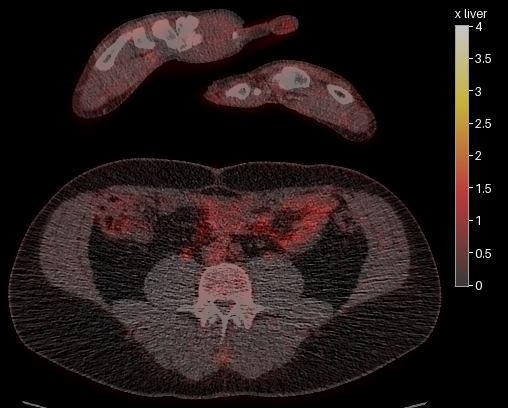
FDG PET/CT, axial slice; fused image.
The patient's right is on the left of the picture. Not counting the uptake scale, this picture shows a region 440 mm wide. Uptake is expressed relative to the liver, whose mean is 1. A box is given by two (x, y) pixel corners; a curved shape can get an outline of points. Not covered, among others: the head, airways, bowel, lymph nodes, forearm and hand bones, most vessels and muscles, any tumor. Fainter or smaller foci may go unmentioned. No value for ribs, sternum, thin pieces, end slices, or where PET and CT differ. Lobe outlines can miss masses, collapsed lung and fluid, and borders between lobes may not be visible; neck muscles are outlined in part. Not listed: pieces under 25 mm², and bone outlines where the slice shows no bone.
Abdomen.
[{"structure": "left common iliac artery", "location": "(230, 243)-(242, 254)"}, {"structure": "right common iliac artery", "location": "(217, 237)-(229, 245)"}, {"structure": "inferior vena cava", "location": "(201, 245)-(221, 259)", "uptake": "mean uptake 0.6 times the liver's"}, {"structure": "left deep back muscles", "location": "(230, 317)-(300, 374)", "uptake": "mean uptake 0.1 times the liver's"}, {"structure": "right deep back muscles", "location": "(140, 318)-(219, 376)", "uptake": "mean uptake 0.1 times the liver's"}, {"structure": "left psoas", "location": "(249, 255)-(300, 305)", "uptake": "mean uptake 0.1 times the liver's"}, {"structure": "right psoas", "location": "(146, 255)-(197, 306)", "uptake": "mean uptake 0.1 times the liver's"}, {"structure": "vertebrae (parts of two levels)", "location": "(178, 263)-(266, 331) and (233, 317)-(239, 325)", "uptake": "mean uptake 0.4 times the liver's"}]